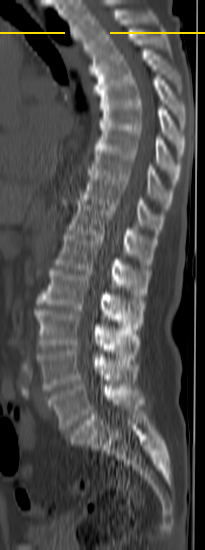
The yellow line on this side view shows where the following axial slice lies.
The line runs through the body of T4.
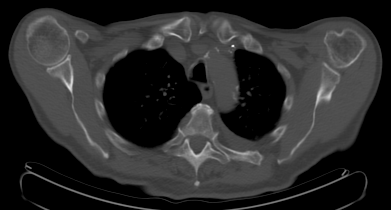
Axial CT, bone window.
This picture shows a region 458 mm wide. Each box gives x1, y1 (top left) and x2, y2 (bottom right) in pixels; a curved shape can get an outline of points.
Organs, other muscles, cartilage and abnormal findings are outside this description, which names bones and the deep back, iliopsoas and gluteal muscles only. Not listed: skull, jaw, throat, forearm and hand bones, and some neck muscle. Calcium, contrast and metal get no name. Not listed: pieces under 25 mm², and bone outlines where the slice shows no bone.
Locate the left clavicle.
At x1=216 y1=19 x2=241 y2=42.
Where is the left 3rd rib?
At x1=284 y1=97 x2=292 y2=110.
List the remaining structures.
T4 vertebra: x1=184 y1=109 x2=212 y2=137
Left scapula: outline 322,62 336,70 340,79 329,99 316,106 312,131 289,159 279,162 278,159 288,155 311,125
Right 1st rib: x1=143 y1=36 x2=162 y2=49
Right clavicle: x1=159 y1=17 x2=192 y2=40
Part of T3: x1=194 y1=104 x2=210 y2=111
Left 4th rib: x1=271 y1=126 x2=285 y2=142
Right humerus: x1=27 y1=17 x2=69 y2=66
Part of T5: outline 186,139 196,155 209,142 228,161 221,163 209,157 201,162 196,171 196,162 193,159 168,154 169,150 179,147
Right 2nd rib: x1=113 y1=51 x2=126 y2=61
Right deep back muscles: x1=160 y1=158 x2=192 y2=178
Left humerus: x1=324 y1=28 x2=366 y2=70
Left 5th rib: outline 214,134 217,141 226,148 237,152 257,151 263,158 259,164 230,158 213,145 211,138
Right 5th rib: outline 108,130 125,141 127,143 126,149 132,154 128,154 117,147 109,138 106,132 and x1=171 y1=129 x2=183 y2=143
Left 1st rib: x1=243 y1=37 x2=261 y2=53
Left 2nd rib: x1=278 y1=65 x2=289 y2=78
Right scapula: outline 68,53 74,68 74,109 90,137 107,152 106,157 100,151 97,152 85,137 74,113 69,90 58,77 47,71 48,66 58,63 and x1=75 y1=31 x2=88 y2=43
Right 4th rib: x1=95 y1=100 x2=104 y2=119
Left deep back muscles: x1=201 y1=160 x2=228 y2=177
Right 3rd rib: x1=97 y1=74 x2=104 y2=87